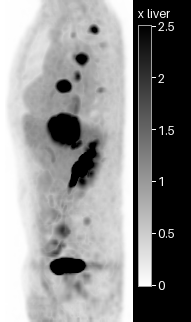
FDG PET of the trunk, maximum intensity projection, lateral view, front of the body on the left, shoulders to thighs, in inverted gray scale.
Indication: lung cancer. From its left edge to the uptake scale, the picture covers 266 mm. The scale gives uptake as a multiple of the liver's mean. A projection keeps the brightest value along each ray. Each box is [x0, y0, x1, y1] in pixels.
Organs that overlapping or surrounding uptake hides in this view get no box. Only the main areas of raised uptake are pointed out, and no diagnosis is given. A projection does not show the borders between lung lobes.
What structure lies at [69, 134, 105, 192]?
Kidney region, peak above the display maximum of 2.5 x liver.
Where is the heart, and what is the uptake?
At [25, 74, 83, 122]; up to 1.6 x liver.
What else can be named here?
Bladder: [46, 254, 86, 280]; peak above the display maximum of 2.5 x liver
A focus of increased uptake lies at the level of the chest, at [55, 79, 71, 92]; peak above the display maximum of 2.5 x liver. An area of increased uptake lies at the level of the lower chest or upper abdomen, covering [47, 112, 80, 145]; peak above the display maximum of 2.5 x liver. Focal uptake at the level of the chest, at [75, 52, 88, 65]: peak above the display maximum of 2.5 x liver. Focal uptake at the level of the chest, at [88, 24, 99, 34]: peak above the display maximum of 2.5 x liver. A focus of increased uptake lies at the level of the chest, at [73, 71, 80, 81]; up to 2.4 x liver.